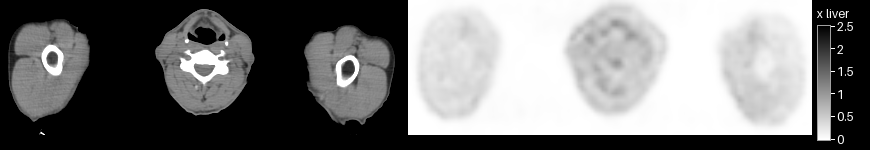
PET/CT with FDG, axial slice; CT on the left, PET in inverted gray scale on the right.
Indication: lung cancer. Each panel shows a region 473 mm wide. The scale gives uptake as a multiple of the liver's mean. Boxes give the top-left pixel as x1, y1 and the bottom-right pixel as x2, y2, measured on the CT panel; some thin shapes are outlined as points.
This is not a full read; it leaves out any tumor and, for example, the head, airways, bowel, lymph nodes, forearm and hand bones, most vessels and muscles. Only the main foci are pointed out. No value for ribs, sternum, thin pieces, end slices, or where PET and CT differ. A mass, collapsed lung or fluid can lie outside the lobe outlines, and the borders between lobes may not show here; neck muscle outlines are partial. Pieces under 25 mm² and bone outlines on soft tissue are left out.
The slice passes through the middle of the neck.
Outlined structures:
Left humerus: x1=336 y1=55 x2=358 y2=86; mean uptake 0.3 times the liver's
Right humerus: x1=42 y1=45 x2=62 y2=74; mean uptake 0.3 times the liver's
Cervical vertebra: x1=181 y1=50 x2=228 y2=83; mean uptake 0.7 times the liver's